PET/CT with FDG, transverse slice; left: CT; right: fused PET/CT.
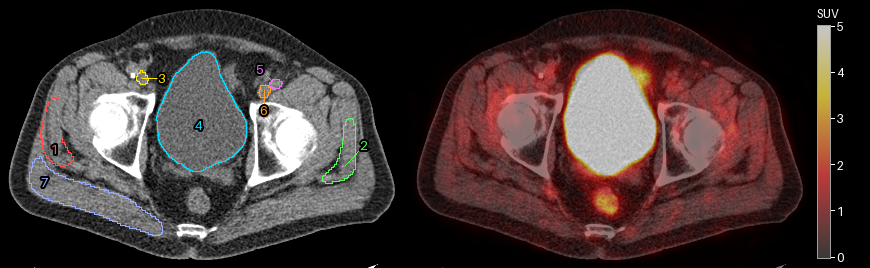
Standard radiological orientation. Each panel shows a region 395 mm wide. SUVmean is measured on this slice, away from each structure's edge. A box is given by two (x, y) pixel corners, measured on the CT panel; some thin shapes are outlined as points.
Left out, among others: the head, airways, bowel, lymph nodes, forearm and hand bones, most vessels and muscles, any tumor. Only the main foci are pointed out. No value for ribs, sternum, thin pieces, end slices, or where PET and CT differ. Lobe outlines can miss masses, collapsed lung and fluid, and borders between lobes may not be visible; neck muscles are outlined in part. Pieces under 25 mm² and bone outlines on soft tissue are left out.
Pelvis.
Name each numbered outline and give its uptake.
1: right gluteus medius, SUVmean about 0.9
2: left gluteus medius, SUVmean about 0.9
3: right external iliac or femoral vein
4: urinary bladder, peak over SUV 5, where the scale ends
5: left external iliac or femoral artery
6: left external iliac or femoral vein
7: right gluteus maximus, SUVmean about 0.6
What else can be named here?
Right external iliac or femoral artery: (126, 64)-(136, 77)
Left gluteus maximus: outline (363, 170) (367, 170) (372, 185) (367, 197) (352, 208) (291, 218) (238, 237) (225, 237) (220, 232) (237, 213) (257, 202) (296, 190) (342, 186) (355, 181); SUVmean about 0.6
Left gluteus minimus: outline (336, 110) (341, 112) (341, 121) (335, 154) (318, 172) (309, 172) (311, 162) (322, 151) (333, 128); SUVmean about 1.0
Right gluteus minimus: outline (69, 109) (74, 123) (82, 137) (93, 147) (96, 157) (86, 157) (69, 140) (65, 129); SUVmean about 0.9
Left iliopsoas: (272, 76)-(322, 104); SUVmean about 0.9
Right iliopsoas: (86, 61)-(128, 91); SUVmean about 0.9
Left hip bone around the acetabulum: (248, 102)-(302, 186); SUVmean about 0.6
Right ilium and acetabulum: (92, 92)-(155, 178); SUVmean about 0.5
Sacrum: (177, 224)-(215, 237)
Left femur: (276, 118)-(316, 156); SUVmean about 0.4
Right femur: (89, 104)-(126, 138); SUVmean about 0.5